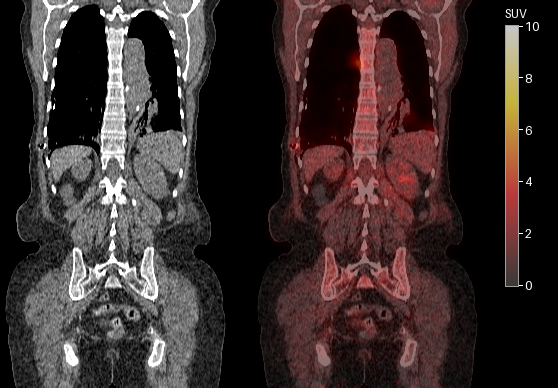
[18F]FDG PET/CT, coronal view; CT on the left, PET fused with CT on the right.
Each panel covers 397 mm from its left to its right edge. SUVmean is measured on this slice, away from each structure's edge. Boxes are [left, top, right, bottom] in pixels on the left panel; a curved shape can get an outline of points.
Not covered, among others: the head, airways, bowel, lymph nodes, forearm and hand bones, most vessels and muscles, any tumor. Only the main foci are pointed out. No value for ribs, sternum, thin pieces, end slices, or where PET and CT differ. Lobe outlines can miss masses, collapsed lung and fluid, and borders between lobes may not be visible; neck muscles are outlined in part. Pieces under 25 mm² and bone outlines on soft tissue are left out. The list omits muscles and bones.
The plane lies in the back part of the trunk.
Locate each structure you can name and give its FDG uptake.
Anatomy and uptake:
- Left kidney: [133, 154, 167, 200]; mean SUV 2.2, above the liver
- Right kidney: [71, 157, 92, 181] and [61, 184, 74, 203]; mean SUV 1.7, similar to the liver
- Liver: [50, 144, 90, 183]; mean SUV 1.9
- Lower lobe of the left lung: [150, 81, 180, 130] and [144, 99, 152, 125] and [142, 127, 145, 134]; mean SUV 0.7, well below the liver
- Lower lobe of the right lung: [47, 66, 105, 153]; mean SUV 0.6, well below the liver
- Upper lobe of the left lung: [127, 11, 176, 91]; mean SUV 0.4, well below the liver
- Upper lobe of the right lung: [54, 6, 106, 89]; mean SUV 0.3, well below the liver
- Spleen: [137, 129, 183, 173]; mean SUV 1.8, similar to the liver
- Aorta: [124, 37, 146, 115]; mean SUV 1.3, below the liver
A focus of increased uptake lies in the right lung field, at [101, 56, 109, 68]; SUV up to 5.0 here.